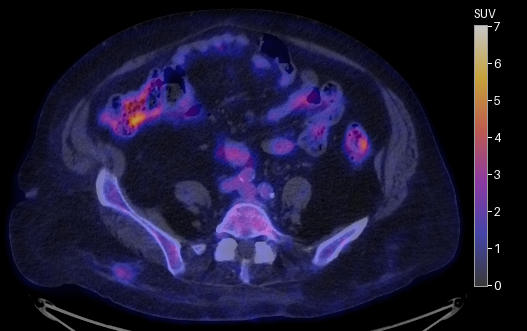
FDG PET/CT, axial slice; fused image.
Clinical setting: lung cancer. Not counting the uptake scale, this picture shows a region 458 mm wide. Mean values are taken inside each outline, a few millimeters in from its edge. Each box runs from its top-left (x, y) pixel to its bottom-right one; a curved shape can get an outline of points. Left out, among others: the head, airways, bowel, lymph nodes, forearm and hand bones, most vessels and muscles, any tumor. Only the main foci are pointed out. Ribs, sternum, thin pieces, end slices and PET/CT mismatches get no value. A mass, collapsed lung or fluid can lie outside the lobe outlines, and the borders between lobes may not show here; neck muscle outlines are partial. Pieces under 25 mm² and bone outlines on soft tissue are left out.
Level of the iliac crests.
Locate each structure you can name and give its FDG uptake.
[{"structure": "left common iliac artery", "location": "(258, 183) to (273, 198)"}, {"structure": "right common iliac artery", "location": "(238, 168) to (254, 182)"}, {"structure": "left common iliac vein", "location": "(238, 184) to (256, 196)"}, {"structure": "right common iliac vein", "location": "(219, 177) to (239, 193)"}, {"structure": "left deep back muscles", "location": "(254, 263) to (307, 288)", "uptake": "SUVmean about 0.6"}, {"structure": "right deep back muscles", "location": "(189, 257) to (237, 290)", "uptake": "SUVmean about 0.6"}, {"structure": "right gluteus medius", "location": "(100, 210) to (162, 263)", "uptake": "SUVmean about 0.6"}, {"structure": "left psoas", "location": "(282, 178) to (309, 212)", "uptake": "SUVmean about 0.5"}, {"structure": "right psoas", "location": "(176, 182) to (208, 208)", "uptake": "SUVmean about 0.6"}, {"structure": "right iliacus", "location": "(145, 211) to (168, 229)"}, {"structure": "left ilium", "location": "outline (364, 218) (367, 220) (358, 236) (345, 243) (332, 259) (322, 265) (314, 262) (317, 249) (323, 242)", "uptake": "SUVmean about 1.5"}, {"structure": "right ilium", "location": "outline (103, 168) (114, 175) (123, 198) (138, 214) (177, 240) (183, 263) (181, 271) (173, 274) (169, 270) (158, 243) (140, 224) (101, 203) (97, 180)", "uptake": "SUVmean about 1.7"}, {"structure": "sacrum", "location": "(192, 244) to (204, 252)"}, {"structure": "vertebra", "location": "(216, 203) to (290, 242) and (220, 247) to (233, 260) and (255, 249) to (269, 262) and (240, 259) to (248, 281)", "uptake": "SUVmean about 2.2"}]
There is increased uptake outside the named organs at (130, 115) to (142, 124) (peak SUV 5.4 in this picture).